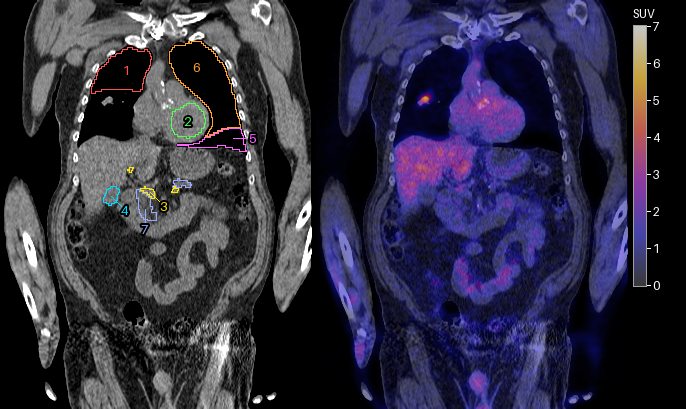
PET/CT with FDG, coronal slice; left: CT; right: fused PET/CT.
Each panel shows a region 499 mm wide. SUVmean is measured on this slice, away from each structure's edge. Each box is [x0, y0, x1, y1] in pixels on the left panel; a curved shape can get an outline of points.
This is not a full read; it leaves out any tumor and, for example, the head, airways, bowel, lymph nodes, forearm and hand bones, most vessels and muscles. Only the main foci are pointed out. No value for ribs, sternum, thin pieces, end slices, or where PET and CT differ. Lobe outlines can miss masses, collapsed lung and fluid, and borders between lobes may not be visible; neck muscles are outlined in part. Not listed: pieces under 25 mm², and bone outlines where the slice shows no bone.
The plane lies in the middle of the trunk.
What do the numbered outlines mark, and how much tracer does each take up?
1: right upper lobe, SUVmean about 0.5
2: left ventricle, SUVmean about 2.2
3: portal and splenic vein
4: gallbladder, SUVmean about 1.0
5: left lower lobe, SUVmean about 0.1
6: left upper lobe, SUVmean about 0.5
7: pancreas, SUVmean about 1.3
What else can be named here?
Liver: [77, 137, 161, 213]; SUVmean about 2.7
Right lower lobe: [77, 103, 130, 145]; SUVmean about 0.5
Right middle lobe: [91, 90, 140, 128]; SUVmean about 0.5
Stomach: [169, 148, 213, 179]; SUVmean about 1.2
Myocardium: outline 180,98 199,99 207,107 210,113 211,125 201,140 196,142 173,142 166,136 164,132 165,111 171,108 174,99; SUVmean about 1.7
Right atrium: [132, 90, 160, 134]; SUVmean about 2.0
Right ventricle: [159, 109, 164, 125]
Aorta: [145, 62, 165, 102]; SUVmean about 1.9
Inferior vena cava: [140, 135, 151, 143]
Main pulmonary artery: [165, 81, 184, 100]; SUVmean about 1.8
Left clavicle: [174, 13, 203, 25]; SUVmean about 0.9
Right clavicle: [129, 13, 150, 25]
Left humerus: [252, 0, 270, 25]
Sternum: [141, 19, 180, 44]
Right ribs: [126, 36, 137, 44] and [108, 51, 114, 55] and [93, 64, 97, 72] and [86, 79, 91, 87] and [82, 96, 86, 104] and [79, 114, 83, 121] and [73, 131, 78, 140] and [73, 152, 76, 160] and [73, 176, 78, 185]
Left ribs: [188, 32, 203, 40] and [212, 47, 218, 52] and [225, 60, 229, 68] and [232, 79, 235, 85] and [236, 94, 240, 102] and [238, 111, 243, 119] and [244, 131, 248, 138] and [247, 152, 249, 160] and [249, 174, 253, 183]
There is a focus of increased uptake in the right lung field, in or next to the right middle lobe (peak SUV 5.5 in this picture), at [105, 96, 112, 100].